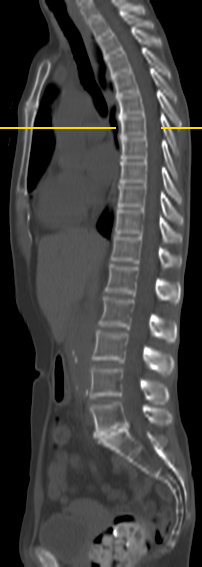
Sagittal CT along the spine; the yellow line, broken over the vertebra, marks the level of the next picture.
The slice is at T7.
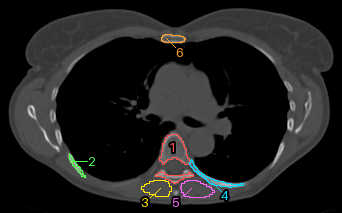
Transverse CT slice, bone window.
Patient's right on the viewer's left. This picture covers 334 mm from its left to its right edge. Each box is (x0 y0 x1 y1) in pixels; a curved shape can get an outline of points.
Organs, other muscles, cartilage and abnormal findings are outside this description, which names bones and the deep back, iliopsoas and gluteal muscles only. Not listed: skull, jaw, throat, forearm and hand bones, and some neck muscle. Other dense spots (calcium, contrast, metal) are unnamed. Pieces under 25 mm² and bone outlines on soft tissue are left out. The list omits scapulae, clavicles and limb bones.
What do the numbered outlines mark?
1: T7 vertebra
2: right 7th rib
3: right deep back muscles
4: left 8th rib
5: left deep back muscles
6: sternum
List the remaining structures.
Left 3rd rib: (256 46 274 63)
Left 4th rib: (284 81 291 91)
Left 5th rib: (290 101 294 111)
Left 6th rib: (287 118 293 131)
Left 7th rib: (269 143 283 168)
Right 3rd rib: (65 55 83 73)
Right 4th rib: (52 87 57 100)
Right 5th rib: (50 110 55 123)
Right 6th rib: (55 130 62 145)